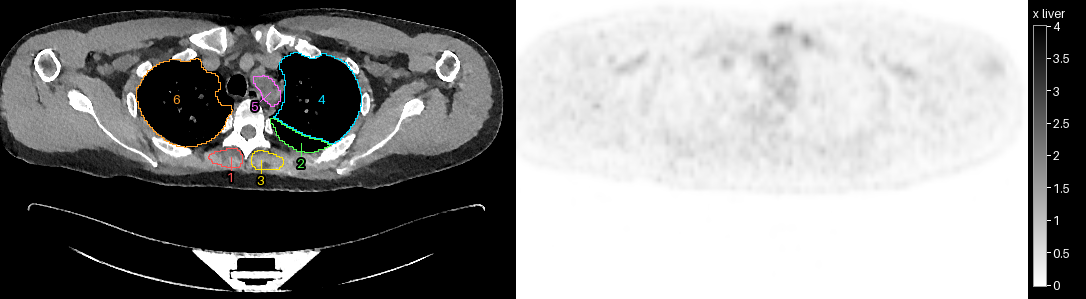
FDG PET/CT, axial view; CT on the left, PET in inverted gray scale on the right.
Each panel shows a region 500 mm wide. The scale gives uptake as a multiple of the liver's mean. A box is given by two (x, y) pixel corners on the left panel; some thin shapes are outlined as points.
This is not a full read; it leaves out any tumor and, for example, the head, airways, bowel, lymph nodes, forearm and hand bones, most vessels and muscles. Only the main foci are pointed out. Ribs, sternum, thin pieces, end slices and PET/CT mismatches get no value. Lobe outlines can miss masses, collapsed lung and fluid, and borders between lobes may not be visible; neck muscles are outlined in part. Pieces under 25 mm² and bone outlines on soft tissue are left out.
The slice passes through the chest.
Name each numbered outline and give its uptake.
1: right deep back muscles, mean uptake 0.4 times the liver's
2: left lower lobe
3: left deep back muscles, mean uptake 0.4 times the liver's
4: left upper lobe, mean uptake 0.2 times the liver's
5: aorta
6: right upper lobe, mean uptake 0.3 times the liver's
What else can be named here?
Left clavicle: (265, 27)-(291, 51); mean uptake 0.7 times the liver's
Right clavicle: (192, 27)-(228, 52); mean uptake 0.5 times the liver's
Left humerus: (436, 50)-(460, 80); mean uptake 0.3 times the liver's
Right humerus: (35, 49)-(59, 80); mean uptake 0.2 times the liver's
Left scapula: outline (411, 101) (420, 101) (423, 104) (420, 114) (405, 118) (386, 143) (339, 172) (353, 159) (383, 142) (394, 131) (405, 105)
Right scapula: outline (73, 95) (85, 96) (91, 102) (95, 117) (106, 131) (121, 144) (151, 159) (155, 162) (154, 166) (142, 155) (116, 143) (91, 115) (75, 111) (70, 104); mean uptake 0.6 times the liver's
Sternum: (254, 30)-(263, 41)
Vertebrae (parts of two levels): (242, 101)-(257, 106) and (227, 109)-(266, 160); mean uptake 0.6 times the liver's
Right ribs: (172, 47)-(196, 59) and (137, 62)-(151, 76) and (127, 93)-(136, 116) and (223, 117)-(232, 130) and (154, 137)-(191, 155)
Left ribs: (292, 37)-(320, 58) and (346, 59)-(359, 73) and (360, 94)-(368, 115) and (265, 120)-(271, 132) and outline (351, 134) (354, 136) (353, 139) (344, 152) (338, 153) (333, 158) (315, 161) (326, 148)